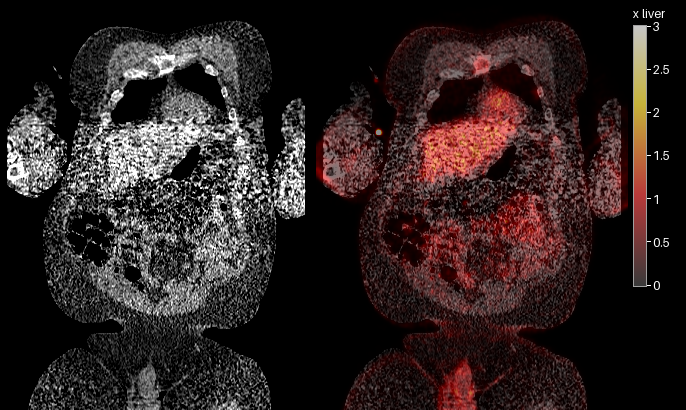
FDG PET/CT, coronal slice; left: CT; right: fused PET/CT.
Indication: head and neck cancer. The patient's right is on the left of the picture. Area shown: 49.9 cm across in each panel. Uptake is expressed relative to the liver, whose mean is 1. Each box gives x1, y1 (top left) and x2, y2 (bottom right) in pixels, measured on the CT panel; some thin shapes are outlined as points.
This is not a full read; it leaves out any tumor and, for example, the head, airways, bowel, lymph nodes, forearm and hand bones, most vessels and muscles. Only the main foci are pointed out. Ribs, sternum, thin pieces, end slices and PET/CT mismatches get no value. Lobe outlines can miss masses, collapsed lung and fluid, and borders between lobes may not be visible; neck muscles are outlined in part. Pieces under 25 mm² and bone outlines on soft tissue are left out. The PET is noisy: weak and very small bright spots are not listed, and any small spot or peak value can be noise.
The plane lies in the front part of the trunk.
Liver, x1=101 y1=126 x2=204 y2=194, mean uptake on this slice 1.0 times the whole liver's mean. The middle lobe of the right lung is at x1=113 y1=86 x2=163 y2=123, about 0.1 x liver. Upper lobe of the left lung x1=175 y1=67 x2=223 y2=110: about 0.1 x liver. The upper lobe of the right lung is at x1=126 y1=82 x2=164 y2=93. Stomach with its contents x1=168 y1=143 x2=202 y2=182: about 0.1 x liver. Right ventricle, x1=163 y1=92 x2=209 y2=122, about 0.9 x liver. Right humerus x1=7 y1=146 x2=17 y2=163: about 0.3 x liver. The sternum is at x1=157 y1=54 x2=176 y2=74. Left rib: x1=221 y1=86 x2=226 y2=96.